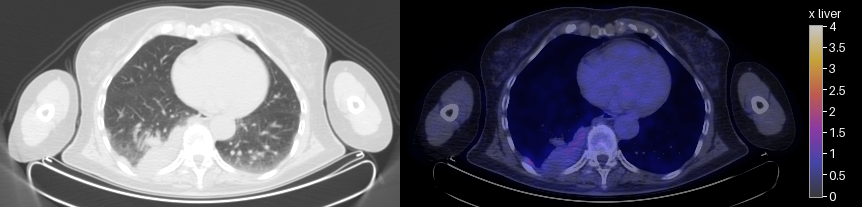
18F-FDG PET/CT, axial view (lung window); CT on the left, PET fused with CT on the right.
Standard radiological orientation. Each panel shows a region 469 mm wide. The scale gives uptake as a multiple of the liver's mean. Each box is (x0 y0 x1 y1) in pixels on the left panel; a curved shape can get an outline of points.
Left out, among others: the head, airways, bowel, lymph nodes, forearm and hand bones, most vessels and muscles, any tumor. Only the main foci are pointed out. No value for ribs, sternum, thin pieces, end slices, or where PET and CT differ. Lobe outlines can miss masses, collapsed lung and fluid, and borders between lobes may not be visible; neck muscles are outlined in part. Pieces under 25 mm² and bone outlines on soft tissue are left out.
Thoracic level.
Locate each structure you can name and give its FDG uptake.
The left lower lobe is at (215 111 299 173), mean uptake 0.3 times the liver's. Right lower lobe (104 89 198 169): mean uptake 0.5 times the liver's. The right middle lobe is at (106 34 196 99), mean uptake 0.3 times the liver's. The left upper lobe is at outline 237,34 253,42 280,67 294,88 300,113 285,110 268,113 254,111 268,92 268,70 258,53 242,42, mean uptake 0.2 times the liver's. The myocardium is at outline 245,54 256,57 262,64 266,75 266,89 257,106 239,114 231,108 250,103 260,88 261,78 255,63 244,60 218,78 213,85 212,80 229,61. Left atrium (206 91 229 108): mean uptake 0.7 times the liver's. The right atrium is at (172 57 210 103), mean uptake 0.7 times the liver's. The left ventricle is at (214 61 260 107), mean uptake 0.7 times the liver's. Right ventricle, (193 41 245 80), mean uptake 0.6 times the liver's. Aorta (210 115 235 139): mean uptake 0.7 times the liver's. The left deep back muscles are at (204 170 241 184), mean uptake 0.3 times the liver's. Right deep back muscles (162 171 195 184): mean uptake 0.4 times the liver's. Left humerus, (347 96 363 113), mean uptake 0.2 times the liver's. Right humerus (37 104 54 120): mean uptake 0.2 times the liver's. The sternum is at (192 27 204 34). The vertebrae (parts of two levels) are at (184 125 212 165) and (194 168 205 181). Right ribs: (124 44 140 62) and (103 77 110 88) and (98 97 104 110) and (98 118 103 130) and (104 138 109 151) and (162 152 184 173) and (119 163 134 175). Left ribs at (249 34 268 54) and (292 80 299 91) and (301 101 305 113) and (298 121 304 135) and (290 141 297 156) and (213 150 232 170) and (258 170 275 179).